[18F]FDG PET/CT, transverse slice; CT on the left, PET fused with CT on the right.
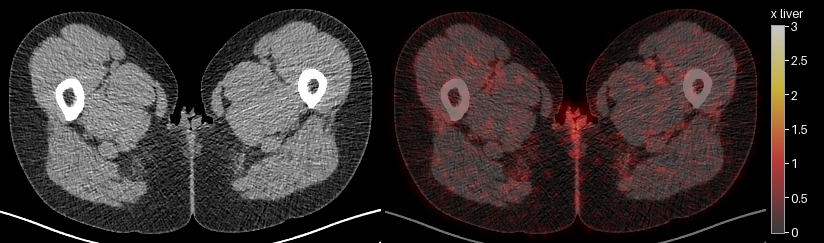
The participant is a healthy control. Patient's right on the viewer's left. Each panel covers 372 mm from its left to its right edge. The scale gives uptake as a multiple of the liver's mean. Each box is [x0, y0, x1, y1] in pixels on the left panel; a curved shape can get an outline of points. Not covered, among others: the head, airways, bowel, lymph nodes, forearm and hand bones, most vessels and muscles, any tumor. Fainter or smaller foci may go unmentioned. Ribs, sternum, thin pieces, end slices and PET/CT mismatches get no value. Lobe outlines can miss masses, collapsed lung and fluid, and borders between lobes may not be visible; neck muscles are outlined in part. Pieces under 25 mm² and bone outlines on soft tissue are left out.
Upper thighs.
Anatomy and uptake:
- Left gluteus maximus: [239, 121, 334, 195]; mean uptake 0.2 times the liver's
- Right gluteus maximus: [48, 130, 138, 201]; mean uptake 0.1 times the liver's
- Left femur: [298, 68, 326, 107]; mean uptake 0.3 times the liver's
- Right femur: [55, 77, 84, 120]; mean uptake 0.3 times the liver's